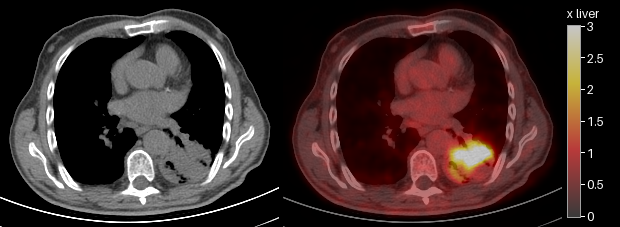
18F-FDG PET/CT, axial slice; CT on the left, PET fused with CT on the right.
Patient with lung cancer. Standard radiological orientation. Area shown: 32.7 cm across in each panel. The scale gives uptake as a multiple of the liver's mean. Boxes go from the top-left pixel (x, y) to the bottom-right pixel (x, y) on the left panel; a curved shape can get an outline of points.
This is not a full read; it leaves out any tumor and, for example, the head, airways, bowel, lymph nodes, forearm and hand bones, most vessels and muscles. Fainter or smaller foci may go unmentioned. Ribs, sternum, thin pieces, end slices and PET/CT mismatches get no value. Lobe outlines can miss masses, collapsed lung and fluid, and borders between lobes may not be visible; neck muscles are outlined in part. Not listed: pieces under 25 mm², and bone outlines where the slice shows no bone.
Chest.
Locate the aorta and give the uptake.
At (125, 61) to (156, 88) and (143, 130) to (169, 154); mean uptake 0.7 times the liver's.
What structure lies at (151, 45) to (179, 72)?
Right ventricle, mean uptake 0.7 times the liver's.
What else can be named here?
Left upper lobe: (168, 31) to (224, 145); mean uptake 0.3 times the liver's
Right atrium: (110, 55) to (130, 86); mean uptake 0.7 times the liver's
Right deep back muscles: (104, 195) to (137, 207)
Left lower lobe: outline (173, 114) (182, 125) (195, 128) (219, 145) (217, 152) (214, 154) (211, 145) (196, 133) (178, 137) (180, 126) (178, 121) (174, 119) and (185, 165) to (209, 181)
Right upper lobe: (69, 36) to (142, 58)
Vertebrae (parts of two levels): (128, 150) to (153, 181) and (120, 186) to (157, 196) and (140, 197) to (144, 202); mean uptake 0.8 times the liver's
Right scapula: outline (31, 143) (44, 156) (47, 171) (62, 184) (62, 187) (59, 187) (49, 177) (43, 162) (31, 154) (29, 151) (29, 145)
Left ribs: (212, 47) to (225, 70) and (225, 84) to (230, 98) and (225, 105) to (231, 119) and (223, 124) to (229, 141) and (204, 153) to (222, 183)
Left atrium: (124, 91) to (173, 121); mean uptake 0.8 times the liver's
Right ribs: (56, 49) to (70, 71) and (47, 83) to (53, 98) and (47, 108) to (52, 124) and (48, 132) to (56, 151) and (59, 167) to (80, 190)
Left deep back muscles: (147, 194) to (178, 206)
Left scapula: outline (250, 127) (253, 128) (252, 135) (240, 145) (234, 159) (224, 167) (224, 164) (235, 152) (237, 140)
Right middle lobe: (54, 52) to (117, 139); mean uptake 0.2 times the liver's
Right lower lobe: (57, 117) to (136, 184); mean uptake 0.3 times the liver's
Sternum: (126, 21) to (155, 35)
There is a focus of increased uptake in the chest, left of the midline, next to the left lower lobe (peak over 3 x liver, where the scale ends), at (165, 138) to (211, 180).